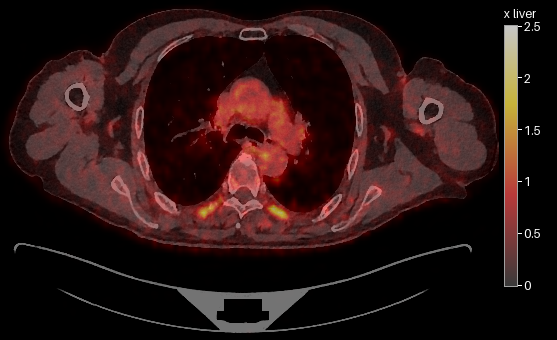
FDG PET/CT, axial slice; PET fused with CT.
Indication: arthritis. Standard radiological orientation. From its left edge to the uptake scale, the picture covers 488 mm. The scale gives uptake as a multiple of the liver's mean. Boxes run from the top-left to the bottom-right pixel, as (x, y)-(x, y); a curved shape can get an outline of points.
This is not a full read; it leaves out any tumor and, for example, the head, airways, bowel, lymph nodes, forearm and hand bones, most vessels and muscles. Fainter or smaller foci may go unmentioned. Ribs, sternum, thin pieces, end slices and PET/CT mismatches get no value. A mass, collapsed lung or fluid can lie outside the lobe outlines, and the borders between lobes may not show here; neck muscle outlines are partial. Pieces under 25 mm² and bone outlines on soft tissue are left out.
Thoracic level.
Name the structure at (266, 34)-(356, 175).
Left upper lobe, mean uptake 0.1 times the liver's.
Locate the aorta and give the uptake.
At (232, 77)-(270, 116) and (257, 146)-(287, 176); mean uptake 0.9 times the liver's.
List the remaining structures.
Right ribs: (156, 37)-(189, 62) and (136, 108)-(143, 137) and (138, 152)-(149, 180) and (156, 194)-(178, 213)
Left lower lobe: (265, 165)-(342, 211); mean uptake 0.2 times the liver's
Right lower lobe: (151, 145)-(239, 205); mean uptake 0.2 times the liver's
Vertebra: (228, 154)-(259, 195) and (225, 197)-(261, 219); mean uptake 0.7 times the liver's
Left scapula: outline (371, 186) (379, 188) (380, 195) (365, 205) (347, 227) (336, 231) (332, 230) (332, 226) (347, 222) (357, 213)
Left deep back muscles: (245, 211)-(281, 233); mean uptake 0.5 times the liver's
Right humerus: (64, 82)-(89, 110); mean uptake 0.2 times the liver's
Right scapula: outline (117, 176) (121, 177) (122, 182) (126, 185) (138, 215) (146, 222) (156, 223) (156, 227) (151, 227) (140, 221) (127, 197) (114, 190) (111, 182)
Sternum: (239, 28)-(266, 40)
Left humerus: (420, 97)-(443, 124); mean uptake 0.2 times the liver's
Right deep back muscles: (201, 208)-(235, 228); mean uptake 0.4 times the liver's
Left ribs: (316, 37)-(332, 48) and (355, 104)-(361, 137) and (347, 151)-(357, 180) and (311, 195)-(340, 220)
Right upper lobe: (143, 36)-(262, 165); mean uptake 0.2 times the liver's
Pulmonary artery: (270, 111)-(295, 148); mean uptake 0.9 times the liver's
A focus of increased uptake lies in the chest, left of the midline, next to the left deep back muscles and the left lower lobe, at (269, 205)-(286, 217); peak uptake 2.2 times the liver's mean. There is a focus of increased uptake in the chest, right of the midline, next to the right deep back muscles (peak uptake 2.0 times the liver's mean), at (200, 207)-(212, 216).